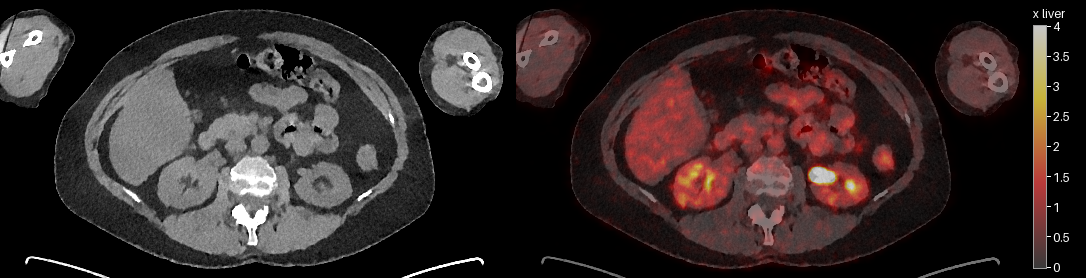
PET/CT with FDG, transverse slice; left: CT; right: fused PET/CT.
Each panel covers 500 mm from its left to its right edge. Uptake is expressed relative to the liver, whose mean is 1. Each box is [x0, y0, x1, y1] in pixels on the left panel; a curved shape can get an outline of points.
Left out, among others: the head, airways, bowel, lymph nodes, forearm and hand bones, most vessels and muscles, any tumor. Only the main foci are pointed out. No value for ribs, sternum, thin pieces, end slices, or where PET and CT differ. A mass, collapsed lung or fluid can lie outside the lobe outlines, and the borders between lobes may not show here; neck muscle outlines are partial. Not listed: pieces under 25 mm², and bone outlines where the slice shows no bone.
Abdominal level.
The left kidney is at [295, 161, 352, 207], mean uptake 1.6 times the liver's. Right kidney, [156, 155, 215, 207], mean uptake 1.6 times the liver's. Liver, [109, 68, 192, 183], here 0.9 times the whole liver's mean. Pancreas [212, 114, 254, 137]: mean uptake 0.7 times the liver's. Aorta, [250, 134, 269, 153], mean uptake 1.0 times the liver's. Inferior vena cava [226, 137, 244, 151]: mean uptake 0.8 times the liver's. Left deep back muscles, [260, 215, 331, 251], mean uptake 0.2 times the liver's. Right deep back muscles [167, 218, 245, 252]: mean uptake 0.3 times the liver's. Left psoas at [277, 167, 288, 202]. The right psoas is at [217, 173, 227, 206]. The vertebrae (parts of two levels) are at [231, 158, 274, 182] and [232, 206, 243, 217] and [264, 206, 267, 214] and [237, 209, 265, 245], mean uptake 0.7 times the liver's. Right rib: [124, 189, 139, 202]. The left rib is at [357, 190, 370, 200].
Increased uptake in or close to the left kidney lies at [292, 166, 321, 184] and [329, 179, 343, 193]; highest among them: peak above 4 times the liver's mean, the top of the scale. On PET there is increased uptake at [163, 164, 185, 185] and [188, 170, 197, 191], in or next to the right kidney (brightest of these: peak uptake 3.6 times the liver's mean).